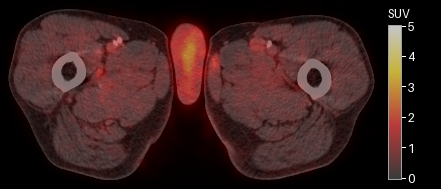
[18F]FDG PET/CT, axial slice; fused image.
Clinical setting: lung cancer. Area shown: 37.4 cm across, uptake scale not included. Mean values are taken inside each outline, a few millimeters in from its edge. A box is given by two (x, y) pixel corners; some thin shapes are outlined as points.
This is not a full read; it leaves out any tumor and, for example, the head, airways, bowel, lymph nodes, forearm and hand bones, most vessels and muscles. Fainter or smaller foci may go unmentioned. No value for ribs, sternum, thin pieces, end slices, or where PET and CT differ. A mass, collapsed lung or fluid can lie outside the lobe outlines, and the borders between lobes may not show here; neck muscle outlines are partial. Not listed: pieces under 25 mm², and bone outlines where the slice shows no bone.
Level of the upper thighs, below the pelvic bones.
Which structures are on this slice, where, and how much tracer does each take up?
Left gluteus maximus (261, 114)-(329, 163): SUVmean about 0.4. Right gluteus maximus (59, 120)-(120, 163): SUVmean about 0.4. Left femur (297, 58)-(331, 98): SUVmean about 0.3. The right femur is at (52, 51)-(85, 91), SUVmean about 0.3.